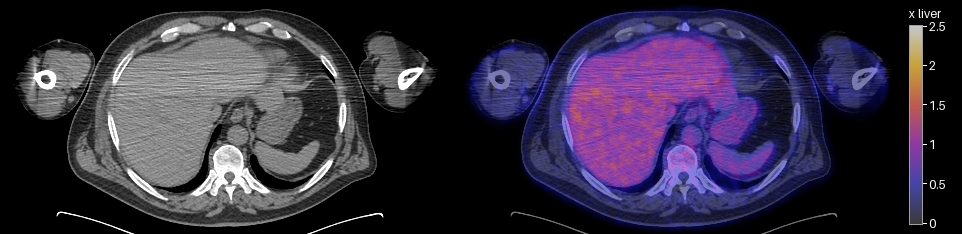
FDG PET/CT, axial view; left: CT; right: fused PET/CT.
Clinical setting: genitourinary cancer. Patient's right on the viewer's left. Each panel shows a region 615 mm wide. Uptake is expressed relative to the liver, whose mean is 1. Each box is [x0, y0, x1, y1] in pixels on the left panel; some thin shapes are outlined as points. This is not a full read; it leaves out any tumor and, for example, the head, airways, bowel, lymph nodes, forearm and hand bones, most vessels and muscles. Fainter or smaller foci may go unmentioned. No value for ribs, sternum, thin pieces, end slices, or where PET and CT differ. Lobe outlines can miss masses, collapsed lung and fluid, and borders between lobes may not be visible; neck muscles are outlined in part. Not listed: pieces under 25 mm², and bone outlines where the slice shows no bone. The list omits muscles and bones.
Level of the lung bases and upper abdomen.
Liver, [114, 39, 262, 186] and [257, 93, 281, 111], here 1.0 times the whole liver's mean. Lower lobe of the left lung, outline 251,155 254,155 258,165 274,178 291,182 307,178 301,184 291,188 266,186 262,184 250,165, about 0.4 x liver. Lower lobe of the right lung at outline 218,125 220,125 220,130 206,153 206,169 200,184 189,190 167,190 166,188 182,186 198,175 207,146. Spleen, [255, 142, 318, 174], about 0.7 x liver. Stomach with its contents [256, 98, 301, 143]: about 0.8 x liver. Heart muscle: [285, 65, 294, 75]. The right ventricle is at [267, 49, 285, 63]. The aorta is at [227, 125, 247, 145], about 0.8 x liver. The IVC is at [207, 109, 220, 121].